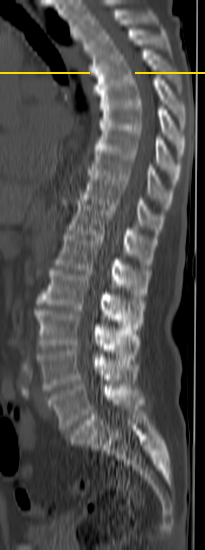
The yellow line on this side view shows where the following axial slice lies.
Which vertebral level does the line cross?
The line crosses the T6 vertebral body.
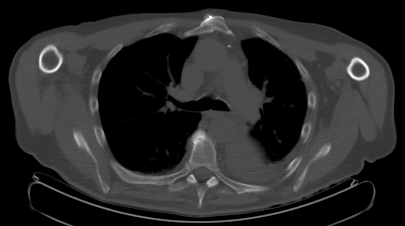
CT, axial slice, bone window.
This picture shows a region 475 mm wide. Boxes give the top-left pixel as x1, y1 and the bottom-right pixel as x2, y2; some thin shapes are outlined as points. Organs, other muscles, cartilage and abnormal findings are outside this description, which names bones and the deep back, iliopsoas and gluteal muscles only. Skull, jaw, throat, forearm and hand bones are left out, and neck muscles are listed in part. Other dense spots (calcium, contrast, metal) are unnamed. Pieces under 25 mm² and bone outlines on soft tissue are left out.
The T6 vertebra is at x1=189 y1=134 x2=216 y2=170 and x1=198 y1=189 x2=204 y2=205. Part of T7: x1=169 y1=183 x2=184 y2=190 and x1=206 y1=177 x2=216 y2=185 and x1=187 y1=175 x2=195 y2=182. The left 2nd rib is at x1=256 y1=29 x2=279 y2=46. The left 3rd rib is at x1=296 y1=60 x2=308 y2=78. The left 4th rib is at x1=309 y1=92 x2=315 y2=108. The left 5th rib is at x1=301 y1=124 x2=310 y2=142. The left 6th rib is at x1=285 y1=157 x2=300 y2=177. Left 7th rib: outline 218,168 225,177 235,182 267,188 261,191 240,193 217,177 215,171. The right 2nd rib is at x1=147 y1=25 x2=164 y2=36. Right 3rd rib: x1=108 y1=44 x2=121 y2=58. The right 4th rib is at x1=92 y1=70 x2=100 y2=84. Right 5th rib at x1=90 y1=98 x2=97 y2=114. Right 6th rib at x1=94 y1=127 x2=105 y2=147. Right 7th rib at outline 112,163 133,174 147,177 177,173 186,164 189,171 186,175 161,185 133,183 122,179. Sternum: x1=185 y1=15 x2=232 y2=34. The left humerus is at x1=347 y1=56 x2=369 y2=80. The right humerus is at x1=39 y1=44 x2=62 y2=73. Left scapula at outline 326,143 329,144 327,153 310,163 301,184 295,190 293,187 305,166. Right scapula at outline 75,130 79,130 83,134 97,162 100,177 108,187 107,191 104,191 100,183 94,160 85,149 76,143. Left deep back muscles: x1=205 y1=189 x2=236 y2=203. Right deep back muscles: x1=168 y1=187 x2=195 y2=202.